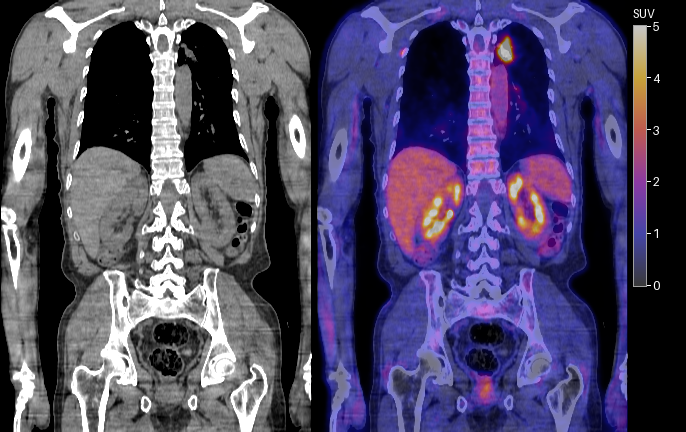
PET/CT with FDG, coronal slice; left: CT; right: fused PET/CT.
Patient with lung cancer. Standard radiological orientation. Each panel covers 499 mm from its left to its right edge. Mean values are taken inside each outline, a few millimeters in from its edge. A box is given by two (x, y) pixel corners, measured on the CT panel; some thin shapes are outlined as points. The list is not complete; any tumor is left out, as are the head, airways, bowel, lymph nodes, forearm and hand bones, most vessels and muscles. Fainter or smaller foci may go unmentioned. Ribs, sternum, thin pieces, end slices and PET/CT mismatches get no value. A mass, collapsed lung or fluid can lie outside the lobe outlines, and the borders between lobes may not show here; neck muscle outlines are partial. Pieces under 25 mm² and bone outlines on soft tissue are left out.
The plane lies in the back part of the trunk.
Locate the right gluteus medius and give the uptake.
At (66, 276)-(106, 370); SUVmean 0.9.
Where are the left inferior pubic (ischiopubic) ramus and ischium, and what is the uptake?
At (188, 395)-(196, 410); SUVmean 0.9.
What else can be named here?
Right lower lobe: (77, 79)-(152, 171); SUVmean 0.9, well below the liver
Right inferior pubic (ischiopubic) ramus and ischium: (141, 397)-(150, 412); SUVmean 1.1
Left lower lobe: (177, 58)-(246, 169); SUVmean 1.0, well below the liver
Right gluteus minimus: outline (105, 316) (109, 318) (107, 340) (95, 359) (89, 363) (80, 364) (81, 360) (93, 348); SUVmean 0.8
Aorta: (175, 65)-(191, 125); SUVmean 1.9, below the liver
Left ribs: (183, 19)-(193, 27) and (217, 28)-(226, 38) and (175, 33)-(179, 43) and (229, 49)-(234, 59) and (174, 53)-(176, 60) and (232, 70)-(237, 80) and (232, 90)-(237, 103) and (233, 112)-(239, 125) and (239, 135)-(246, 150) and (250, 163)-(256, 178) and (183, 184)-(188, 192) and (255, 195)-(258, 206) and (251, 223)-(254, 231)
Right kidney: (99, 177)-(146, 247); SUVmean 3.3, above the liver
Left gluteus minimus: (231, 339)-(240, 350)
Right ilium and acetabulum: (101, 270)-(136, 385); SUVmean 1.1
Vertebrae (parts of 17 levels): (160, 0)-(163, 10) and (158, 14)-(166, 25) and (141, 19)-(182, 36) and (152, 37)-(173, 55) and (152, 56)-(173, 73) and (152, 74)-(173, 89) and (152, 90)-(173, 104) and (152, 105)-(175, 120) and (151, 123)-(178, 139) and (151, 140)-(181, 159) and (151, 160)-(183, 178) and (173, 179)-(184, 192) and (152, 181)-(162, 194) and (153, 202)-(165, 229) and (171, 202)-(184, 229) and (141, 218)-(157, 233) and (178, 220)-(192, 233) and (157, 227)-(177, 250) and (152, 237)-(156, 250) and (178, 239)-(182, 248) and (156, 246)-(179, 269) and (140, 251)-(143, 257) and (151, 260)-(156, 269) and (179, 260)-(182, 266) and (154, 265)-(180, 285) and (135, 277)-(184, 292); SUVmean 1.8
Sacrum: (127, 284)-(207, 326); SUVmean 1.2
Liver: (71, 148)-(140, 257); SUVmean 2.6
Right upper lobe: (82, 21)-(151, 129); SUVmean 0.3, well below the liver
Left scapula: outline (253, 4) (265, 5) (267, 10) (261, 11) (243, 26) (243, 36) (248, 40) (252, 40) (253, 44) (248, 53) (244, 52) (239, 30) (231, 20) (213, 11) (199, 10) (197, 8) (198, 5) (199, 7) (221, 12) (228, 18) (240, 18); SUVmean 0.8
Right femur: (71, 355)-(124, 431); SUVmean 0.5
Right scapula: outline (54, 7) (61, 7) (65, 15) (67, 16) (68, 18) (70, 19) (72, 19) (72, 20) (74, 21) (75, 23) (84, 23) (85, 21) (89, 21) (90, 19) (95, 19) (96, 18) (99, 18) (100, 16) (102, 16) (103, 14) (105, 13) (105, 12) (107, 12) (108, 11) (118, 11) (119, 9) (122, 9) (122, 10) (120, 11) (113, 11) (112, 13) (108, 13) (107, 15) (105, 15) (104, 17) (97, 18) (96, 20) (93, 20) (92, 22) (90, 22) (89, 24) (87, 25) (85, 25) (84, 27) (82, 28) (82, 29) (80, 29) (79, 30) (79, 31) (76, 35) (76, 39) (75, 40) (75, 46) (74, 47) (74, 50) (73, 52) (65, 52) (63, 48) (63, 42) (64, 42) (65, 40) (67, 40) (69, 38) (69, 33) (68, 32) (68, 30) (66, 29) (65, 26) (63, 24) (62, 24) (62, 23) (60, 22) (60, 21) (58, 20) (57, 18) (55, 18) (54, 17) (46, 17) (46, 12) (48, 11) (50, 11) (51, 9) (53, 9); SUVmean 0.8
Left upper lobe: (181, 23)-(231, 108) and (178, 49)-(182, 59); SUVmean 0.6, well below the liver
Spleen: (204, 155)-(252, 201); SUVmean 2.3, similar to the liver
Left ilium and acetabulum: (200, 269)-(234, 387); SUVmean 1.0
Left gluteus maximus: (258, 328)-(272, 366); SUVmean 0.8
Right deep back muscles: (141, 0)-(157, 24); SUVmean 1.0
Left kidney: (191, 174)-(234, 247); SUVmean 3.4, above the liver
Left femur: (230, 364)-(266, 431) and (216, 358)-(234, 377); SUVmean 0.5
Left gluteus medius: (217, 274)-(260, 361); SUVmean 0.8
Left humerus: (289, 116)-(304, 157); SUVmean 0.5
Right ribs: (135, 21)-(142, 29) and (93, 32)-(100, 39) and (146, 37)-(150, 45) and (85, 49)-(91, 57) and (150, 54)-(152, 59) and (82, 67)-(87, 76) and (80, 88)-(86, 101) and (77, 112)-(82, 125) and (73, 142)-(78, 159) and (66, 174)-(70, 189) and (150, 188)-(154, 194) and (67, 207)-(70, 217) and (73, 232)-(78, 240)
Right humerus: (12, 128)-(30, 182) and (1, 207)-(15, 224); SUVmean 0.5
Left deep back muscles: (165, 0)-(181, 22) and (178, 249)-(195, 261) and (180, 265)-(195, 275); SUVmean 0.9
On PET there is increased uptake at (194, 177)-(205, 197), (202, 216)-(207, 224) and (214, 193)-(226, 224), in or next to the left kidney (brightest of these: peak above SUV 5, the top of the scale). Increased uptake in or close to the right kidney lies at (107, 197)-(125, 226), (110, 209)-(136, 236) and (138, 184)-(143, 199); highest among them: peak above SUV 5, the top of the scale.
There is a focus of increased uptake in the left lung field, in or next to the left upper lobe (peak above SUV 5, the top of the scale), at (180, 37)-(196, 62).